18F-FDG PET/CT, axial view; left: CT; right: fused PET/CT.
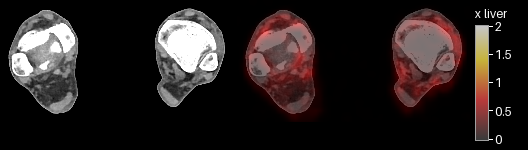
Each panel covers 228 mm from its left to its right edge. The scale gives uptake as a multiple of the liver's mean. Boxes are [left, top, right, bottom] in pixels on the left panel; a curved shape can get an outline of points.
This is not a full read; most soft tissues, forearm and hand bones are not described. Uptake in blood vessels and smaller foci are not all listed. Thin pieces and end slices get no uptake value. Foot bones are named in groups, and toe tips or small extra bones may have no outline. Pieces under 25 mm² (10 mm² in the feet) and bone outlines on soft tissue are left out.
Ankle or foot level.
Anatomy and uptake:
- Left fibula: [199, 51, 218, 70]; about 0.2 x liver
- Right fibula: [12, 51, 34, 74]; about 0.1 x liver
- Left tibia: [159, 20, 216, 71]; about 0.1 x liver
- Right tibia: [18, 23, 74, 54] and [33, 61, 51, 71]; about 0.2 x liver
- Right tarsal bones: [29, 37, 61, 65]